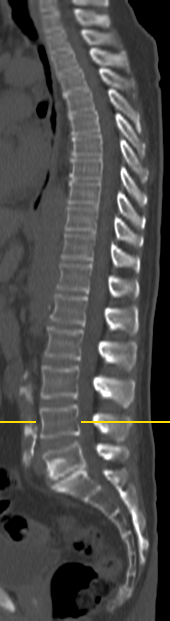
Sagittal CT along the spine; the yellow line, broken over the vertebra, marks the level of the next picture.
The slice is at L4.
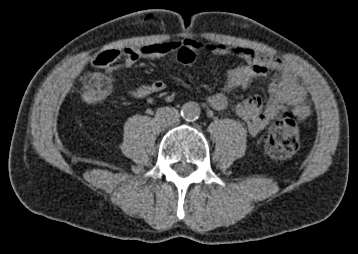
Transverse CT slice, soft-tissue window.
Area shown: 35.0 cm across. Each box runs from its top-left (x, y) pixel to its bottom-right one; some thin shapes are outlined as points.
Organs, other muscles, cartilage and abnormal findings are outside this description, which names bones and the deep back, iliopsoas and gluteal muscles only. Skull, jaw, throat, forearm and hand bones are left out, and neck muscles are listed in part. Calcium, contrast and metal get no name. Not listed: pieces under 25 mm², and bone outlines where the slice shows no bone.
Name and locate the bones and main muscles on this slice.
On this slice:
- L4 vertebra: outline (179, 126) (192, 127) (204, 137) (210, 170) (222, 183) (215, 180) (205, 182) (204, 179) (191, 182) (182, 198) (182, 217) (177, 216) (179, 191) (176, 184) (164, 173) (161, 176) (148, 174) (159, 157) (160, 141) (171, 129)
- Left deep back muscles: (188, 186) to (249, 228)
- Right deep back muscles: (113, 181) to (175, 225)
- Left psoas: (210, 120) to (244, 168)
- Right psoas: (123, 117) to (158, 163)